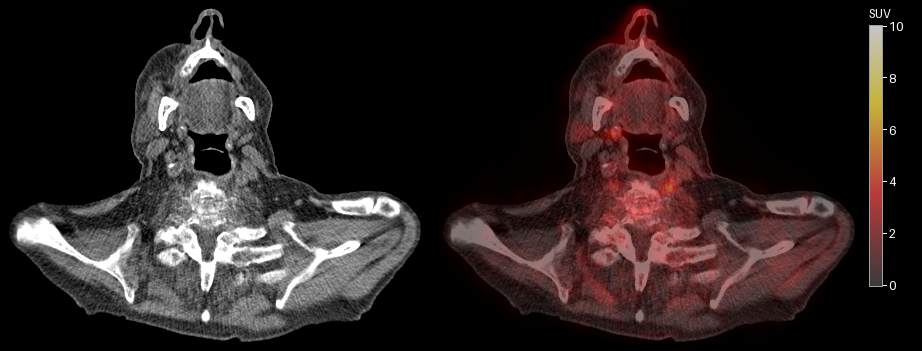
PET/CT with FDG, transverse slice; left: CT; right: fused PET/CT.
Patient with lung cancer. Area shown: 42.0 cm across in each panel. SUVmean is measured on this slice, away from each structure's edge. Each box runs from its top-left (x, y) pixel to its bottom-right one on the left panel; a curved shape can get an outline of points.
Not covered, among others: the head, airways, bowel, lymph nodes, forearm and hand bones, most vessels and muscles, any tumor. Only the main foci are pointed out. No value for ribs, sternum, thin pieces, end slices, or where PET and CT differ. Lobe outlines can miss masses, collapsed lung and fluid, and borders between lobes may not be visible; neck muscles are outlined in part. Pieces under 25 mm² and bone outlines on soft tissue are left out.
Lower neck and top of the chest.
[{"structure": "left deep back muscles", "location": "(212, 267) to (241, 313)", "uptake": "SUVmean 0.9"}, {"structure": "right deep back muscles", "location": "(167, 262) to (198, 309)", "uptake": "SUVmean 1.0"}, {"structure": "left clavicle", "location": "(331, 198) to (373, 214)", "uptake": "SUVmean 0.8"}, {"structure": "left scapula", "location": "outline (357, 239) (360, 242) (352, 251) (320, 262) (309, 278) (291, 288) (279, 307) (278, 302) (285, 295) (289, 279) (309, 265) (314, 252) and (371, 198) to (398, 220)", "uptake": "SUVmean 0.7"}, {"structure": "right scapula", "location": "outline (41, 218) (86, 257) (105, 260) (117, 253) (117, 264) (131, 291) (130, 301) (120, 283) (107, 272) (50, 245) (19, 236) (21, 224) (32, 224) and (128, 239) to (132, 250)", "uptake": "SUVmean 0.7"}, {"structure": "vertebrae (parts of six levels)", "location": "(195, 180) to (220, 193) and (187, 191) to (235, 212) and (170, 207) to (226, 226) and (164, 227) to (200, 259) and (213, 231) to (241, 258) and outline (232, 247) (246, 247) (251, 261) (246, 266) (236, 266) (232, 262) (216, 259) (211, 286) (208, 290) (202, 289) (202, 265) (198, 260) (202, 263) (211, 263) (213, 259) and (164, 248) to (184, 266) and (238, 276) to (243, 282) and (202, 311) to (209, 319)", "uptake": "SUVmean 2.3"}, {"structure": "right ribs", "location": "(159, 228) to (173, 240) and (158, 250) to (168, 261)"}, {"structure": "left ribs", "location": "(237, 228) to (265, 239) and (237, 247) to (277, 264) and (261, 273) to (277, 281)"}]
A focus of increased uptake lies at the level of the lower neck, left of the midline, next to the spine, at (221, 177) to (242, 196); peak SUV 5.1 in this picture. A focus of increased uptake lies at the level of the lower neck, over 4 cm in front of the spine, at (172, 129) to (188, 138); peak SUV 4.6 in this picture. There is a focus of increased uptake at the level of the lower neck, over 4 cm in front of the spine, near the midline (peak SUV 3.5 in this picture), at (200, 7) to (212, 16).